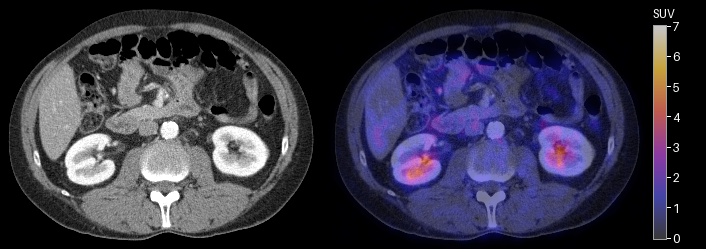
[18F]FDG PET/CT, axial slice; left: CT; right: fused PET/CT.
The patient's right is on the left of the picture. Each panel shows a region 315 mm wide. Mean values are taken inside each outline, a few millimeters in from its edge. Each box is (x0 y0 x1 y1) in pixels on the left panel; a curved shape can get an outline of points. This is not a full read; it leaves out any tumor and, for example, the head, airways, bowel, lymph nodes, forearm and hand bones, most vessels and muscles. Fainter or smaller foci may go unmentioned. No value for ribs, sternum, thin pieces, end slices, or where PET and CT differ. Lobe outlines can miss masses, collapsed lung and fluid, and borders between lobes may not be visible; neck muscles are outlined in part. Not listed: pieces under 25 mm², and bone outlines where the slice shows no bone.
Abdominal level.
[{"structure": "left kidney", "location": "(213 125 267 175)", "uptake": "mean SUV 1.9"}, {"structure": "right kidney", "location": "(65 133 115 183)", "uptake": "mean SUV 2.3"}, {"structure": "liver", "location": "(39 65 81 158)", "uptake": "mean SUV 1.1"}, {"structure": "pancreas", "location": "(131 105 155 118)"}, {"structure": "aorta", "location": "(160 121 178 138)", "uptake": "mean SUV 1.3"}, {"structure": "IVC", "location": "(139 121 156 135)", "uptake": "mean SUV 1.8"}, {"structure": "left paraspinal muscles", "location": "(173 193 244 229)", "uptake": "mean SUV 0.8"}, {"structure": "right paraspinal muscles", "location": "(85 196 159 231)", "uptake": "mean SUV 0.7"}, {"structure": "left psoas muscle", "location": "(191 147 213 184)", "uptake": "mean SUV 1.1"}, {"structure": "right psoas muscle", "location": "(117 150 139 186)", "uptake": "mean SUV 0.8"}, {"structure": "vertebra", "location": "(143 170 181 180) and (151 192 178 226)"}, {"structure": "right rib", "location": "(34 150 39 163)"}, {"structure": "left rib", "location": "(282 136 287 152)"}]
Increased uptake in or close to the left kidney lies at (231 147 236 154); SUV up to 4.5 here. Increased uptake in or close to the right kidney lies at (89 169 93 174) and (95 158 103 163); brightest of these: SUV up to 4.6 here.